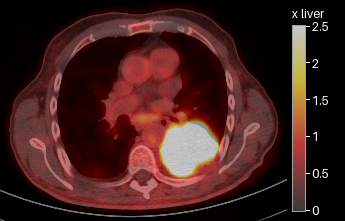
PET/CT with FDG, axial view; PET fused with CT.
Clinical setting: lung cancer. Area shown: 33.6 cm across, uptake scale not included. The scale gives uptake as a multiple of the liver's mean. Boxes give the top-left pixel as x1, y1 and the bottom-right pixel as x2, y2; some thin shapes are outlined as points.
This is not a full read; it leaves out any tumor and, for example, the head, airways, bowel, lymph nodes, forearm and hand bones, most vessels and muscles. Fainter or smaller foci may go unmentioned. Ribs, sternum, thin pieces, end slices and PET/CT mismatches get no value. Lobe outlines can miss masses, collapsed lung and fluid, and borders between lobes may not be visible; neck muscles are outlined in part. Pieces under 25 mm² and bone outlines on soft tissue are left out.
Thoracic level.
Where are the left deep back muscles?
At x1=151 y1=186 x2=176 y2=199.
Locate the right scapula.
Outline 32,138 36,138 44,144 45,156 50,168 72,188 65,185 53,174 45,161 43,152 31,144 30,140.
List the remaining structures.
Pulmonary artery: x1=150 y1=49 x2=177 y2=79 and x1=109 y1=93 x2=140 y2=116; mean uptake 0.7 times the liver's
Right upper lobe: x1=58 y1=34 x2=147 y2=113; mean uptake 0.2 times the liver's
Aorta: x1=122 y1=56 x2=150 y2=83 and x1=142 y1=124 x2=164 y2=146; mean uptake 0.8 times the liver's
Sternum: x1=128 y1=21 x2=154 y2=34
Left upper lobe: x1=162 y1=33 x2=227 y2=142; mean uptake 0.3 times the liver's
Right lower lobe: x1=62 y1=121 x2=136 y2=179; mean uptake 0.3 times the liver's
Right ribs: x1=72 y1=36 x2=93 y2=55 and x1=54 y1=74 x2=60 y2=91 and x1=50 y1=99 x2=55 y2=114 and x1=52 y1=124 x2=58 y2=139 and x1=58 y1=150 x2=70 y2=174 and x1=121 y1=174 x2=130 y2=182
Left scapula: outline 252,123 258,124 257,129 246,136 240,153 231,164 219,172 219,170 228,164 239,152 243,144 244,131
Vertebrae (parts of three levels): x1=129 y1=145 x2=155 y2=173 and x1=149 y1=179 x2=154 y2=183 and x1=131 y1=183 x2=156 y2=192 and x1=144 y1=192 x2=148 y2=197; mean uptake 0.8 times the liver's
Left ribs: x1=188 y1=29 x2=214 y2=52 and x1=226 y1=73 x2=232 y2=89 and x1=228 y1=96 x2=233 y2=109 and x1=227 y1=116 x2=233 y2=131 and x1=218 y1=137 x2=228 y2=160 and outline 157,171 162,176 170,179 200,178 188,184 174,185 159,180 155,175
Right deep back muscles: x1=113 y1=187 x2=140 y2=200
Right middle lobe: x1=58 y1=98 x2=104 y2=133
Increased uptake in the chest, left of the midline, next to the left upper lobe and a left rib covers x1=159 y1=119 x2=218 y2=177 (peak above 2.5 times the liver's mean, the top of the scale).